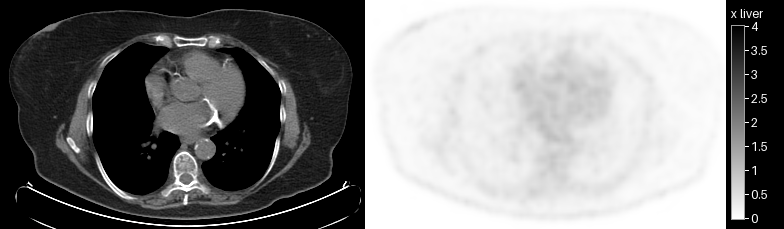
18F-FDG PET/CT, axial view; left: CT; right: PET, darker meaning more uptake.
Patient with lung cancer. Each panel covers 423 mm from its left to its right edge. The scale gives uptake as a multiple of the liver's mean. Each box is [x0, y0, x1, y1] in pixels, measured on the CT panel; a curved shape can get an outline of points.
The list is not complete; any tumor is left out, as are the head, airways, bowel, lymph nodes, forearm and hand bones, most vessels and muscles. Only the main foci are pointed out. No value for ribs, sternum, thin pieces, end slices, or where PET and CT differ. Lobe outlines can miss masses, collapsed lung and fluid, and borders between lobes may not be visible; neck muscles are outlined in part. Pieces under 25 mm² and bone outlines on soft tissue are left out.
The slice passes through the chest.
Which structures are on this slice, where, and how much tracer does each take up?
Outlined structures:
- Left lower lobe: [202, 98, 279, 189]; mean uptake 0.3 times the liver's
- Right lower lobe: [93, 106, 179, 193]; mean uptake 0.3 times the liver's
- Right middle lobe: [93, 43, 167, 116]; mean uptake 0.3 times the liver's
- Left upper lobe: outline 223,48 238,48 254,58 276,83 279,97 257,101 241,114 247,101 246,75 236,56; mean uptake 0.2 times the liver's
- Myocardium: [201, 67, 244, 118]
- Left atrium: [160, 100, 213, 136]; mean uptake 0.8 times the liver's
- Right atrium: [145, 65, 166, 104]; mean uptake 0.8 times the liver's
- Right ventricle: [180, 53, 221, 81]; mean uptake 0.7 times the liver's
- Aorta: [195, 138, 215, 160] and [170, 76, 192, 97]; mean uptake 0.7 times the liver's
- Left deep back muscles: [190, 191, 215, 201]
- Right deep back muscles: [157, 191, 182, 203]
- Right scapula: [68, 138, 78, 151]
- Sternum: [173, 37, 207, 46]
- Vertebrae (parts of two levels): outline 182,152 188,153 194,159 196,180 208,189 207,192 198,188 176,188 165,196 162,194 176,180 174,159 and [183, 194, 186, 203]; mean uptake 0.7 times the liver's
- Right ribs: [102, 53, 116, 65] and [88, 83, 95, 97] and [87, 114, 92, 136] and outline 97,157 110,181 122,192 135,199 122,197 108,184 100,171 96,160
- Left ribs: [260, 61, 273, 74] and [279, 81, 285, 93] and [280, 107, 285, 122] and [262, 139, 278, 179]